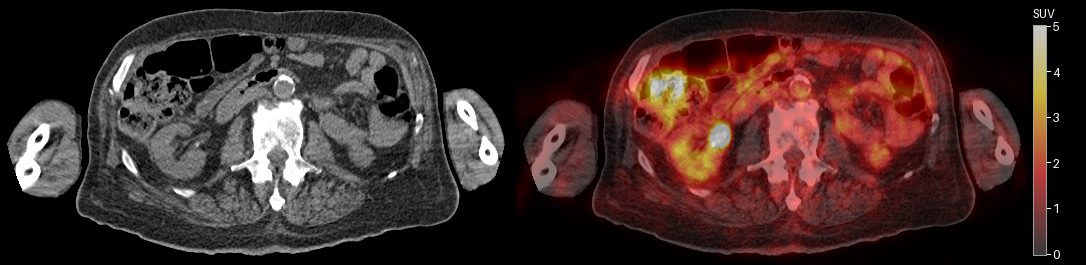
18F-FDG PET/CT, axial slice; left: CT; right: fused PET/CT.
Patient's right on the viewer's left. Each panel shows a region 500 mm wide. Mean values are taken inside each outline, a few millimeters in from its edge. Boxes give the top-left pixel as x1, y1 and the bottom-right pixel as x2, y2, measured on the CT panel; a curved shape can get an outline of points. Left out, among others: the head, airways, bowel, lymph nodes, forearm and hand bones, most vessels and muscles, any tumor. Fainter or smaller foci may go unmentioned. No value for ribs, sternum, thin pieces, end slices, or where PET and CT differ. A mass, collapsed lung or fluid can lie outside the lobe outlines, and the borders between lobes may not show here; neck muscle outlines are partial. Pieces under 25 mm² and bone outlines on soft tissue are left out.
The slice passes through the abdomen.
[{"structure": "left kidney", "location": "x1=349 y1=145 x2=373 y2=165", "uptake": "SUVmean 2.4"}, {"structure": "right kidney", "location": "x1=149 y1=123 x2=205 y2=178", "uptake": "SUVmean 2.8"}, {"structure": "aorta", "location": "x1=274 y1=75 x2=294 y2=98", "uptake": "SUVmean 2.1"}, {"structure": "inferior vena cava", "location": "x1=248 y1=88 x2=265 y2=99"}, {"structure": "left deep back muscles", "location": "x1=286 y1=176 x2=354 y2=224", "uptake": "SUVmean 0.8"}, {"structure": "right deep back muscles", "location": "x1=198 y1=176 x2=267 y2=222", "uptake": "SUVmean 0.9"}, {"structure": "left psoas", "location": "x1=306 y1=122 x2=331 y2=161", "uptake": "SUVmean 0.8"}, {"structure": "right psoas", "location": "x1=221 y1=119 x2=243 y2=161", "uptake": "SUVmean 0.5"}, {"structure": "vertebrae (parts of two levels)", "location": "x1=232 y1=105 x2=319 y2=184 and x1=261 y1=166 x2=270 y2=181 and x1=284 y1=168 x2=294 y2=182 and x1=269 y1=191 x2=283 y2=208", "uptake": "SUVmean 1.3"}, {"structure": "right ribs", "location": "x1=114 y1=72 x2=123 y2=88 and x1=123 y1=149 x2=136 y2=173 and x1=174 y1=188 x2=193 y2=195"}, {"structure": "left ribs", "location": "x1=417 y1=115 x2=422 y2=121 and x1=389 y1=172 x2=396 y2=176"}]
On PET there is increased uptake at x1=194 y1=124 x2=214 y2=148, in or next to the right kidney (peak above SUV 5, the top of the scale).
There is also increased uptake at x1=133 y1=73 x2=169 y2=103 (peak above SUV 5, the top of the scale), outside the named organs.